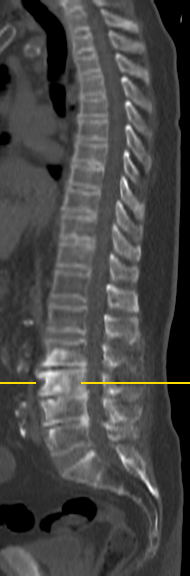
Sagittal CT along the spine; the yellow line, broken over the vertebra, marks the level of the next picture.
The slice is at L3.
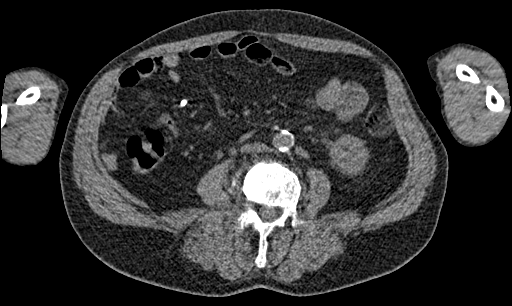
Transverse CT slice, soft-tissue window.
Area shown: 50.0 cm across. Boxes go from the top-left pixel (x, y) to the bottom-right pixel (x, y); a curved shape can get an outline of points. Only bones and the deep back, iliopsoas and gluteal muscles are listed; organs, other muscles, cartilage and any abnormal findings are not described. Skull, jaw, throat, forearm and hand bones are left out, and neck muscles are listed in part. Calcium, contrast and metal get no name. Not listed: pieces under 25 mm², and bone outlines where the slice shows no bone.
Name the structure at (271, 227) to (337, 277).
Left deep back muscles.
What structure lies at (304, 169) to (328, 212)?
Left psoas.
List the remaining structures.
Right deep back muscles: (186, 223) to (254, 276)
Part of L4: (237, 213) to (247, 228)
Right psoas: (198, 163) to (228, 205)
L3 vertebra: (243, 164) to (299, 266)